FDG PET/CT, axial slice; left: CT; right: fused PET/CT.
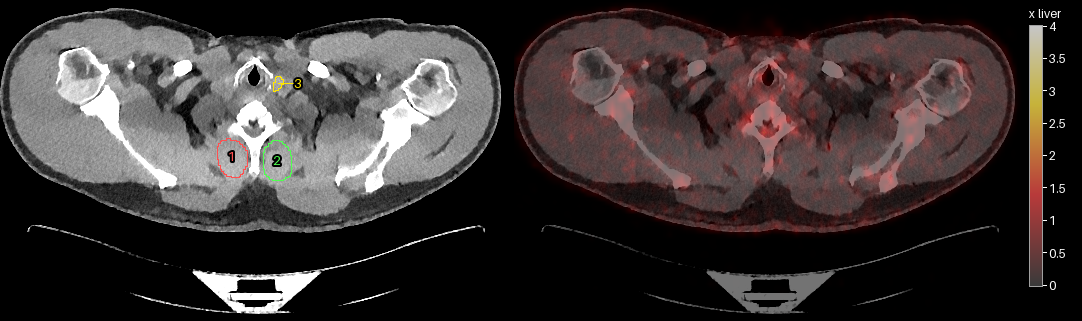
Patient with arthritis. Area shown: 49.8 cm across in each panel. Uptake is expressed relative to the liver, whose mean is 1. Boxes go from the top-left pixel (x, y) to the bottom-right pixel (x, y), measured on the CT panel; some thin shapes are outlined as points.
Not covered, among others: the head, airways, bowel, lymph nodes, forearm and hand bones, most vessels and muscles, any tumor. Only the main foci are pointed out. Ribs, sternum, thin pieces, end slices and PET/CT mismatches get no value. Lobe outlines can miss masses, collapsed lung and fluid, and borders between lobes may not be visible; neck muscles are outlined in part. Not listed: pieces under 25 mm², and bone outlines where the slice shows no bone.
Level of the lower cervical spine.
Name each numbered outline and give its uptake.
1: right paraspinal muscles (part), about 0.3 x liver
2: left paraspinal muscles (part), about 0.2 x liver
3: left lobe of the thyroid
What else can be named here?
Right lobe of the thyroid: (226, 76) to (232, 87)
Left clavicle: (305, 60) to (327, 76)
Right clavicle: (175, 59) to (194, 75)
Left humerus: (404, 59) to (456, 114); about 0.2 x liver
Right humerus: (57, 48) to (108, 104); about 0.1 x liver
Left scapula: outline (402, 99) (409, 100) (430, 118) (423, 125) (413, 127) (409, 139) (384, 163) (380, 187) (365, 191) (357, 179) (345, 179) (339, 184) (338, 175) (342, 169) (355, 171) (381, 148) (388, 130) (385, 114); about 0.4 x liver
Right scapula: outline (104, 85) (108, 85) (117, 102) (117, 124) (123, 139) (150, 166) (174, 178) (168, 187) (161, 187) (99, 119) (86, 116) (81, 110) (81, 103) (94, 97); about 0.4 x liver
Vertebrae (parts of two levels): (241, 102) to (266, 113) and outline (239, 112) (255, 119) (269, 112) (273, 123) (289, 120) (289, 124) (279, 128) (261, 146) (258, 170) (252, 168) (249, 149) (241, 138) (216, 128) (219, 123) (234, 125); about 0.6 x liver